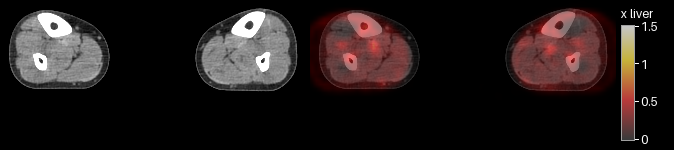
[18F]FDG PET/CT, axial view; CT on the left, PET fused with CT on the right.
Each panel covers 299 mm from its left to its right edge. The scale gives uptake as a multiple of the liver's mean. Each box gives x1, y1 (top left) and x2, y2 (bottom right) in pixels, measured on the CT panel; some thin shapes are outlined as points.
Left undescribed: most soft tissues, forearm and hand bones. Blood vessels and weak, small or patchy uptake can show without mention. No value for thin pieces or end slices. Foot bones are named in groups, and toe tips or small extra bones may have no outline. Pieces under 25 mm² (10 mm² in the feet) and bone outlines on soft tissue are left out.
Lower legs.
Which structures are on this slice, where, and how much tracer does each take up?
Outlined structures:
Left fibula: x1=256 y1=52 x2=269 y2=71
Right fibula: x1=33 y1=53 x2=46 y2=70
Left tibia: x1=232 y1=11 x2=264 y2=37; mean uptake 0.3 times the liver's
Right tibia: x1=38 y1=12 x2=71 y2=37; mean uptake 0.4 times the liver's